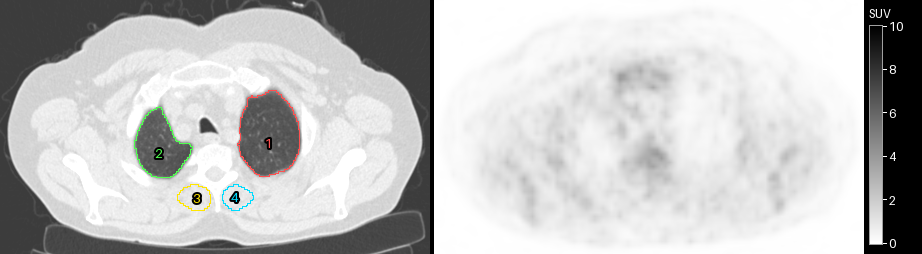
PET/CT with FDG, axial slice (lung window); CT on the left, PET in inverted gray scale on the right.
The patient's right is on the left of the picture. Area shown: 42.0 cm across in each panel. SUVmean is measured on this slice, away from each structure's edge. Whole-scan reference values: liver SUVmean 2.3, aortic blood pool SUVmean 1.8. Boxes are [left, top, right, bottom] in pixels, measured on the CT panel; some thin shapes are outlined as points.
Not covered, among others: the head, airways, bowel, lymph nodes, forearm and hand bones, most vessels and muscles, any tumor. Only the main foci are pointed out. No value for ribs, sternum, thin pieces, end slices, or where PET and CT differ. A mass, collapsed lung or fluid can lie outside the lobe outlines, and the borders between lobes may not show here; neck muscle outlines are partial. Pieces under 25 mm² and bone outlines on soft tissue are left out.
Level of the thoracic inlet.
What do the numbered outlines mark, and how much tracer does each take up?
1: left upper lobe, SUVmean 0.5, well below the liver
2: right upper lobe, SUVmean 0.6, well below the liver
3: right deep back muscles, SUVmean 1.1
4: left deep back muscles, SUVmean 1.2
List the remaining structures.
Left clavicle: [227, 88, 232, 93]
Left scapula: outline 351,149 361,149 365,159 348,174 344,197 346,215 338,218 335,216 335,196 329,185 316,187 304,195; SUVmean 1.9
Right scapula: outline 69,153 85,161 99,184 120,193 128,201 119,196 103,195 97,203 100,223 87,219 90,205 81,179 63,162; SUVmean 1.9
Sternum: [171, 60, 234, 86]
Vertebra: outline 210,144 229,149 227,171 236,174 235,179 219,189 218,211 213,192 201,182 188,180 199,168 199,150; SUVmean 3.0
Right ribs: outline 153,77 153,88 157,92 160,90 161,96 156,105 142,110 130,137 126,129 139,102 137,94 143,84 149,83 and [190, 157, 195, 164] and [123, 163, 149, 185]
Left ribs: [247, 71, 269, 93] and [302, 109, 315, 156]